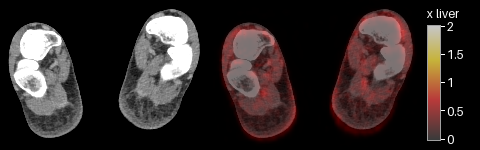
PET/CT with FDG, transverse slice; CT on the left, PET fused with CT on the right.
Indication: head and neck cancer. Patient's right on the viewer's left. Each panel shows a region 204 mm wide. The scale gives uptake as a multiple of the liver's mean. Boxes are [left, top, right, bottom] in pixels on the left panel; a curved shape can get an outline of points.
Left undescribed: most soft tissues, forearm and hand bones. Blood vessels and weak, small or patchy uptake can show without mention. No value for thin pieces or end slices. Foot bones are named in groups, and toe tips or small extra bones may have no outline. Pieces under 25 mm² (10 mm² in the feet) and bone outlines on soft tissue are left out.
Ankle or foot level.
Anatomy and uptake:
- Left tarsal bones: [147, 16, 191, 80]; mean uptake 0.1 times the liver's
- Right tarsal bones: [14, 30, 60, 98]; mean uptake 0.1 times the liver's